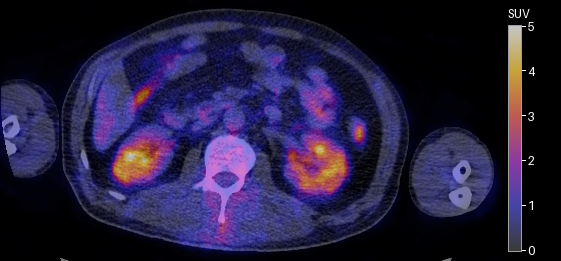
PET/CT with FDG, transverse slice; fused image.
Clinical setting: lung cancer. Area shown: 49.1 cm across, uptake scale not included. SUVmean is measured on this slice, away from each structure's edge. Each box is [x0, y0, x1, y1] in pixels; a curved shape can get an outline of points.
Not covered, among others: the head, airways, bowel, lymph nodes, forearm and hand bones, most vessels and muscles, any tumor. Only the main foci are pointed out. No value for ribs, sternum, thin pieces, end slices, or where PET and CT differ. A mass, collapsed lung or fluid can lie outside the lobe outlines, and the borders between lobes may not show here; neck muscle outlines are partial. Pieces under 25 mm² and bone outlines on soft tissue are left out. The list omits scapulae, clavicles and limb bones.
Abdomen.
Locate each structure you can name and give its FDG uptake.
| Structure | Location | Uptake |
|---|---|---|
| left kidney | [284, 134, 345, 193] | SUVmean about 3.0 |
| right kidney | [114, 125, 173, 183] | SUVmean about 2.9 |
| liver | [94, 62, 134, 150] | SUVmean about 1.0 |
| pancreas | [194, 100, 208, 112] | - |
| aorta | [223, 107, 245, 129] | SUVmean about 1.2 |
| inferior vena cava | [194, 116, 214, 129] | - |
| left deep back muscles | [228, 196, 308, 238] | SUVmean about 0.8 |
| right deep back muscles | [129, 194, 217, 233] | SUVmean about 0.8 |
| left psoas | [254, 153, 270, 184] | SUVmean about 0.4 |
| right psoas | [181, 148, 199, 183] | SUVmean about 0.4 |
| vertebra | [196, 136, 254, 221] | SUVmean about 1.8 |
| right ribs | [81, 150, 86, 167] and [109, 191, 123, 198] | - |
On PET there is increased uptake at [316, 146, 323, 153], in or next to the left kidney (peak SUV 4.6 in this picture). Increased uptake in or close to the right kidney lies at [125, 152, 148, 165]; peak over SUV 5, where the scale ends.